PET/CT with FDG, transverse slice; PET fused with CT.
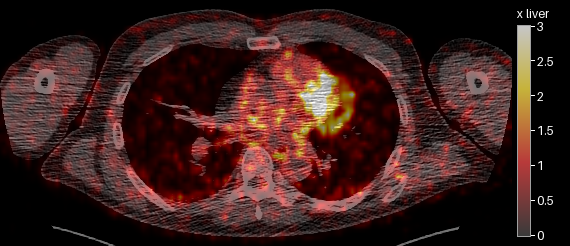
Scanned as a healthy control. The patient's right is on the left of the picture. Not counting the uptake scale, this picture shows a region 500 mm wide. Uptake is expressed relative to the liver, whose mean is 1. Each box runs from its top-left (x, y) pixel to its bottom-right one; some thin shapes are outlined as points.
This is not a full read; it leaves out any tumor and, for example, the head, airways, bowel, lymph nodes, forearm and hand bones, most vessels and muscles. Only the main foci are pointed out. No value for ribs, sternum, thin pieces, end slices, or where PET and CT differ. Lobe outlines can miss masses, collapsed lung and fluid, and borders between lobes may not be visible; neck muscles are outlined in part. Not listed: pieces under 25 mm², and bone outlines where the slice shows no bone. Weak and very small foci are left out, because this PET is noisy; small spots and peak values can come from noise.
Chest.
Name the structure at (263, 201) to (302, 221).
Left paraspinal muscles, about 0.3 x liver.
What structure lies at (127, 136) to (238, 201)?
Lower lobe of the right lung, about 0.4 x liver.
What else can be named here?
Upper lobe of the right lung: (181, 46) to (257, 82); about 0.2 x liver
Aorta: (245, 81) to (278, 109) and (282, 152) to (312, 180); about 0.6 x liver
Upper lobe of the left lung: (299, 44) to (398, 168); about 0.6 x liver
Sternum: (247, 36) to (279, 49)
Middle lobe of the right lung: (123, 50) to (223, 141); about 0.2 x liver
Left atrium: (248, 113) to (300, 141); about 1.0 x liver
Left humerus: (466, 71) to (488, 94); about 0.2 x liver
Right paraspinal muscles: (212, 199) to (253, 221); about 0.3 x liver
Right ventricle: (271, 54) to (322, 90); about 1.0 x liver
Right ribs: (144, 45) to (171, 64) and (117, 82) to (130, 103) and (114, 122) to (122, 147) and outline (127, 170) (133, 171) (163, 204) (173, 209) (164, 209) (147, 198) (132, 183)
Vertebrae (parts of two levels): outline (254, 147) (267, 151) (273, 165) (271, 181) (290, 193) (293, 201) (290, 204) (281, 203) (271, 195) (257, 201) (248, 195) (224, 201) (224, 197) (243, 185) (254, 190) (268, 186) (263, 176) (254, 175) (244, 181) (241, 175) (244, 153) and (255, 207) to (260, 218); about 0.7 x liver
Lower lobe of the left lung: (296, 145) to (378, 200); about 0.4 x liver
Left scapula: (383, 176) to (406, 201)
Right atrium: (241, 79) to (248, 87)
Left ribs: (365, 56) to (387, 72) and (397, 97) to (407, 121) and (385, 148) to (400, 173) and (277, 174) to (285, 185) and (289, 189) to (300, 198) and (312, 191) to (368, 210)
Right humerus: (34, 69) to (54, 93); about 0.2 x liver
Heart muscle: (306, 85) to (339, 116); peak above the display maximum of 3 x liver